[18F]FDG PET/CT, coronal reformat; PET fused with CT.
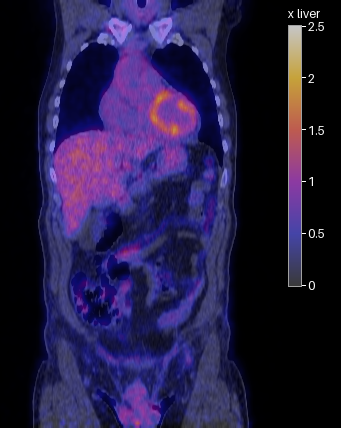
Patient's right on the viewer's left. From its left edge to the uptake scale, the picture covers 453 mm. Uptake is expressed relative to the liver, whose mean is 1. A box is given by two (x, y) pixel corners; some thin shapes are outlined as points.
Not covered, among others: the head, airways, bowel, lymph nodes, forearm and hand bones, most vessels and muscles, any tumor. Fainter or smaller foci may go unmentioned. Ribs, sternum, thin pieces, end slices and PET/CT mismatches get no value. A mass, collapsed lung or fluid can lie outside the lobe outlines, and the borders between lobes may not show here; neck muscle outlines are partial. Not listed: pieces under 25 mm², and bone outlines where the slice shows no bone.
The plane lies in the front part of the trunk.
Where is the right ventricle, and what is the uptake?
At (131, 109)-(156, 136); about 0.8 x liver.
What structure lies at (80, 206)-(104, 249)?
Gallbladder, about 0.3 x liver.
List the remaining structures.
Middle lobe of the right lung: (56, 94)-(102, 146); about 0.3 x liver
Left ventricle: (158, 100)-(190, 133); about 1.0 x liver
Left external iliac or femoral artery: (186, 353)-(190, 361)
Upper lobe of the right lung: (62, 44)-(117, 96); about 0.2 x liver
Left ribs: (192, 47)-(197, 55) and (203, 62)-(206, 71) and (210, 78)-(215, 86) and (215, 97)-(219, 105) and (218, 116)-(222, 127) and (223, 141)-(226, 152) and (221, 169)-(226, 183)
Right atrium: (98, 84)-(133, 130); about 0.7 x liver
Upper lobe of the left lung: outline (168, 44) (176, 44) (177, 47) (189, 47) (198, 61) (201, 62) (215, 100) (217, 124) (219, 125) (217, 133) (222, 147) (222, 161) (218, 158) (217, 150) (211, 143) (207, 143) (206, 140) (199, 140) (198, 134) (202, 127) (202, 119) (194, 100) (187, 93) (177, 90) (176, 86) (169, 83) (161, 72) (154, 68) (152, 61) (154, 53) (156, 50) (164, 50); about 0.2 x liver
Left clavicle: (150, 19)-(171, 43); about 0.6 x liver
Right ribs: (81, 44)-(86, 49) and (67, 62)-(71, 71) and (60, 81)-(64, 86) and (54, 97)-(59, 105) and (54, 116)-(57, 127) and (50, 141)-(53, 152) and (50, 169)-(55, 180)
Right clavicle: (109, 19)-(130, 43); about 0.7 x liver
Aorta: (114, 56)-(140, 102); about 0.8 x liver
Pancreas: (130, 172)-(164, 196); about 0.5 x liver
Stomach with its contents: (157, 144)-(187, 174) and (122, 203)-(130, 211); about 0.8 x liver
Heart muscle: (147, 94)-(197, 140); about 1.3 x liver
Liver: (54, 131)-(160, 240); here 1.0 times the whole liver's mean
Pulmonary trunk: (140, 69)-(162, 99); about 0.7 x liver